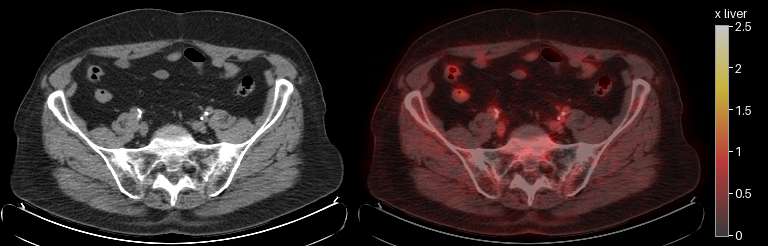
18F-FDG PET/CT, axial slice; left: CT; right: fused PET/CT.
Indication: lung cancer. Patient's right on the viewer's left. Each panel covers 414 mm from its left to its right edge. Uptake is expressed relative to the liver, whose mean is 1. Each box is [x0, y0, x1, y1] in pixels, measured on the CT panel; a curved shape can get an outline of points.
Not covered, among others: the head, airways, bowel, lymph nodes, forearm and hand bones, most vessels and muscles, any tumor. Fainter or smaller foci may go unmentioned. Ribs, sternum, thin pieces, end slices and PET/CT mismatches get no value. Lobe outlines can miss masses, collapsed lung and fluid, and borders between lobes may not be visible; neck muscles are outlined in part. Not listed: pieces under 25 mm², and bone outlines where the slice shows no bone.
Pelvis.
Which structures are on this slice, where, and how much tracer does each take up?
On this slice:
Left iliac artery: [201, 107, 212, 118]
Right iliac artery: [130, 107, 141, 118]
Left iliac vein: [191, 121, 206, 133]
Right iliac vein: [138, 122, 148, 135]
Left deep back muscles: [179, 192, 201, 208]; mean uptake 0.3 times the liver's
Right deep back muscles: [144, 190, 167, 208]; mean uptake 0.3 times the liver's
Left gluteus maximus: [213, 158, 297, 212]; mean uptake 0.3 times the liver's
Right gluteus maximus: [53, 168, 129, 212]; mean uptake 0.3 times the liver's
Left gluteus medius: outline 294,99 297,99 301,111 301,128 294,144 252,173 237,176 241,163 283,121; mean uptake 0.3 times the liver's
Right gluteus medius: [42, 115, 111, 181]; mean uptake 0.3 times the liver's
Left iliopsoas: outline 270,90 273,91 273,105 268,117 243,139 235,142 224,140 207,122 209,115 216,110 227,112 237,122 255,118 262,111; mean uptake 0.2 times the liver's
Right iliopsoas: [76, 114, 137, 147]; mean uptake 0.3 times the liver's
Left ilium: outline 280,79 286,80 292,86 281,113 244,152 227,186 216,195 210,195 210,181 222,162 225,144 244,143 264,124 273,110 276,84; mean uptake 0.3 times the liver's
Right ilium: outline 57,91 62,92 72,121 90,140 106,149 121,150 121,157 135,176 137,198 121,191 102,156 53,113 47,102 49,96; mean uptake 0.4 times the liver's
Sacrum: [121, 136, 224, 204] and [171, 165, 178, 170]; mean uptake 0.4 times the liver's